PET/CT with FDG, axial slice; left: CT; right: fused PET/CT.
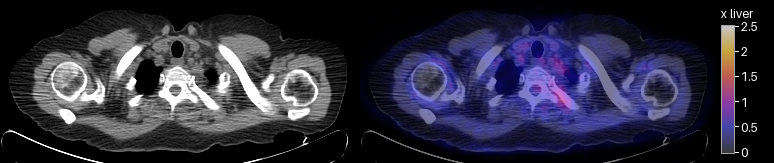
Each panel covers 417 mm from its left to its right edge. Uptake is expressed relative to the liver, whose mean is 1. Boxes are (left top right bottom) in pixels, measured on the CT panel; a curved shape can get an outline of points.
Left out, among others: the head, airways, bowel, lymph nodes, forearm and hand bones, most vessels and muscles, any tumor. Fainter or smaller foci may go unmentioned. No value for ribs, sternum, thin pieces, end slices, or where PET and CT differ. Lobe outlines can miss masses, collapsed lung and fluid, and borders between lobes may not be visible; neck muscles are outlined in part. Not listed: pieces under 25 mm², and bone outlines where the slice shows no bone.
Level of the thoracic inlet.
Structures:
- Left upper lobe: (206 70 217 83)
- Right upper lobe: (136 61 160 92)
- Left thyroid lobe: (177 36 191 43)
- Right thyroid lobe: (164 37 176 51)
- Left deep back muscles: (176 102 198 121); mean uptake 0.5 times the liver's
- Right deep back muscles: (147 100 168 119); mean uptake 0.4 times the liver's
- Left clavicle: outline 221,47 228,49 237,58 250,82 274,101 275,105 271,110 262,109 251,99 237,72 221,52
- Right clavicle: outline 135,47 139,50 118,76 117,71 121,60
- Left humerus: (281 70 317 107); mean uptake 0.1 times the liver's
- Right humerus: (51 62 86 100); mean uptake 0.1 times the liver's
- Left scapula: (289 105 308 118) and (262 77 272 93)
- Right scapula: (78 83 104 103) and (59 109 74 122)
- Vertebrae (parts of two levels): (167 67 189 81) and (159 78 196 108)
- Right ribs: (127 79 136 89) and (130 95 142 105)
- Left ribs: (219 73 228 84) and outline 191,78 218,105 218,108 214,109 207,106 190,88 189,81